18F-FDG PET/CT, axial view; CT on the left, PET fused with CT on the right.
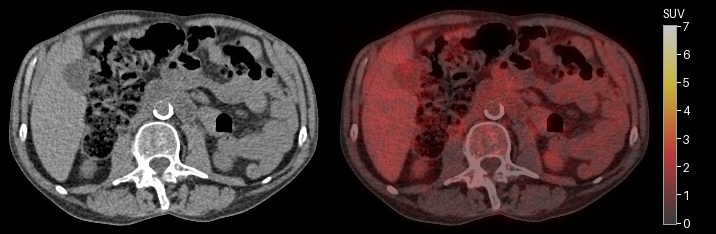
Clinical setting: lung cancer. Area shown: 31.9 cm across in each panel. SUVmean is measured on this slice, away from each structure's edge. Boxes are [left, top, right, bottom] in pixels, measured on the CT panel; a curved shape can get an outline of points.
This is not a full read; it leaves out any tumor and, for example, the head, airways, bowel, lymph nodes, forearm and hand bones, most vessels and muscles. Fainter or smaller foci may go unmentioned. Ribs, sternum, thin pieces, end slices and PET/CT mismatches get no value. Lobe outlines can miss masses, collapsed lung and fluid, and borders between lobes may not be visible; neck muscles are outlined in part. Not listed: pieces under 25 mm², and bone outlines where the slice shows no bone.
Abdomen.
| Structure | Location | Uptake |
|---|---|---|
| gallbladder | [63, 59, 90, 92] | SUVmean 1.7, similar to the liver |
| left kidney | [214, 153, 230, 170] | - |
| right kidney | [82, 160, 96, 175] | - |
| liver | [31, 36, 87, 180] and [86, 33, 98, 43] | SUVmean 1.7 |
| aorta | [154, 100, 171, 116] | SUVmean 1.1, below the liver |
| inferior vena cava | [132, 110, 150, 124] | - |
| left deep back muscles | [171, 179, 228, 213] | SUVmean 0.5 |
| right deep back muscles | [91, 187, 155, 215] | SUVmean 0.5 |
| left psoas | [185, 127, 208, 169] | SUVmean 0.8 |
| right psoas | [111, 134, 131, 173] | SUVmean 0.7 |
| vertebrae (parts of two levels) | outline 152,122 164,122 173,127 179,140 179,161 207,176 165,172 171,160 159,155 148,160 148,167 155,173 148,175 142,186 137,186 133,180 114,184 139,166 134,142 140,128 and [145, 176, 168, 207] and [165, 176, 175, 181] | SUVmean 1.1 |
| right ribs | [20, 124, 25, 139] and [55, 185, 65, 192] | - |
| left rib | [299, 127, 305, 144] | - |